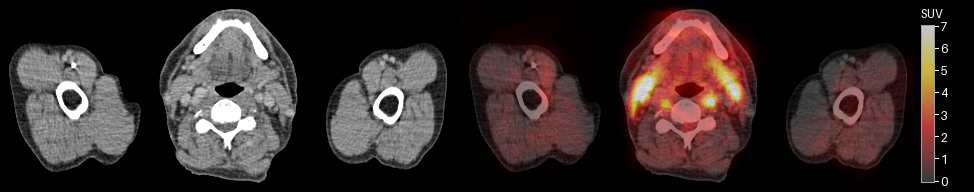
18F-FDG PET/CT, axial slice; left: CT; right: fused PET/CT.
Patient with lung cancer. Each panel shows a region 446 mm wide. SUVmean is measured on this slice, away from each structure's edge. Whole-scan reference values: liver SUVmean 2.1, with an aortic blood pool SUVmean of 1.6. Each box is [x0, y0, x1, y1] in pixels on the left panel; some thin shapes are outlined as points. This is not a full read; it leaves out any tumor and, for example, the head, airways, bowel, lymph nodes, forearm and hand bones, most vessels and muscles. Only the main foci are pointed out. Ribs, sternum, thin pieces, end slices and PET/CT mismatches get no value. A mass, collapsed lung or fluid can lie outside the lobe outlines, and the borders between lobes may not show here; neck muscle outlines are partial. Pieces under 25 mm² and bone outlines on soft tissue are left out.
Level of the middle cervical spine.
| Structure | Location | Uptake |
|---|---|---|
| left humerus | [373, 87, 402, 124] | SUVmean 0.9 |
| right humerus | [57, 81, 87, 119] | SUVmean 0.4 |
| cervical vertebrae (parts of two levels) | [213, 101, 238, 121] and [229, 108, 239, 120] and outline 246,118 253,118 255,126 252,129 237,130 228,141 228,147 215,130 206,129 199,132 196,129 197,122 202,119 216,130 228,133 235,130 237,124 | SUVmean 1.4 |
An area of increased uptake lies at the level of the middle of the neck, right of the midline, in front of the spine, covering [169, 59, 205, 116]; peak above SUV 7, the top of the scale. Focal uptake at the level of the middle of the neck, left of the midline, in front of the spine, at [243, 53, 282, 103]: peak above SUV 7, the top of the scale. Focal uptake at the level of the middle of the neck, left of the midline, in front of the spine, at [239, 89, 258, 108]: peak above SUV 7, the top of the scale. Focal uptake at the level of the middle of the neck, right of the midline, next to the spine, at [199, 95, 212, 110]: peak SUV 5.2 in this picture. There is a focus of increased uptake at the level of the middle of the neck, near the midline, in front of the spine (peak SUV 3.3 in this picture), at [213, 74, 221, 87]. A focus of increased uptake lies at the level of the middle of the neck, over 4 cm in front of the spine, near the midline, at [211, 32, 224, 37]; peak SUV 3.2 in this picture.